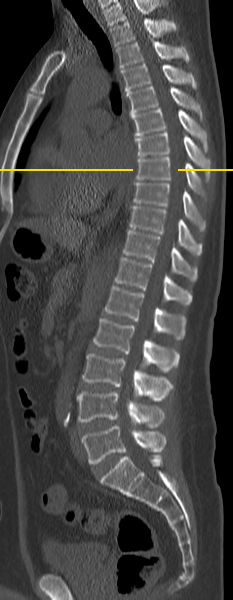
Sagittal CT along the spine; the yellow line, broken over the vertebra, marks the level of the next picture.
The line runs through the body of T8.
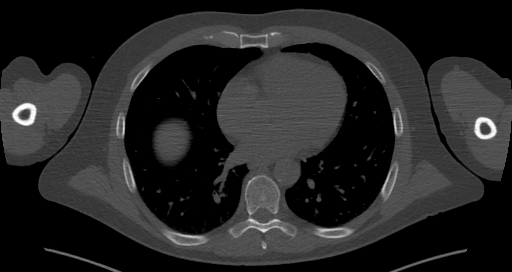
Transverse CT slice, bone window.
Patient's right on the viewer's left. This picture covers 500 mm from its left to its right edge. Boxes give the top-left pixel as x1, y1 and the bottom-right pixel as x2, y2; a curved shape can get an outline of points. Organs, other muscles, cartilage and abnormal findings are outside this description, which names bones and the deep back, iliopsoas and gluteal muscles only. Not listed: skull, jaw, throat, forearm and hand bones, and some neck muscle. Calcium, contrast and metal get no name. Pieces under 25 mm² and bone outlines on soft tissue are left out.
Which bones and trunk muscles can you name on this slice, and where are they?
| Structure | Location |
|---|---|
| part of T7 | x1=261 y1=241 x2=265 y2=248 |
| T8 vertebra | x1=229 y1=175 x2=296 y2=237 |
| left 5th rib | x1=366 y1=63 x2=385 y2=83 |
| left 6th rib | x1=394 y1=109 x2=402 y2=136 |
| left 7th rib | x1=381 y1=163 x2=397 y2=202 |
| left 8th rib | x1=310 y1=227 x2=351 y2=237 |
| right 5th rib | x1=131 y1=66 x2=150 y2=91 |
| right 6th rib | x1=117 y1=113 x2=123 y2=137 |
| right 7th rib | x1=123 y1=160 x2=134 y2=191 |
| right 8th rib | x1=164 y1=230 x2=209 y2=245 |
| sternum | x1=237 y1=34 x2=270 y2=47 |
| left humerus | x1=473 y1=116 x2=497 y2=139 |
| right humerus | x1=11 y1=102 x2=37 y2=126 |
| left deep back muscles | x1=269 y1=232 x2=313 y2=249 |
| right deep back muscles | x1=217 y1=230 x2=259 y2=253 |